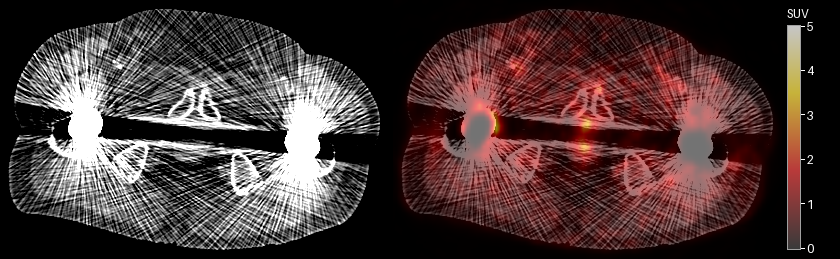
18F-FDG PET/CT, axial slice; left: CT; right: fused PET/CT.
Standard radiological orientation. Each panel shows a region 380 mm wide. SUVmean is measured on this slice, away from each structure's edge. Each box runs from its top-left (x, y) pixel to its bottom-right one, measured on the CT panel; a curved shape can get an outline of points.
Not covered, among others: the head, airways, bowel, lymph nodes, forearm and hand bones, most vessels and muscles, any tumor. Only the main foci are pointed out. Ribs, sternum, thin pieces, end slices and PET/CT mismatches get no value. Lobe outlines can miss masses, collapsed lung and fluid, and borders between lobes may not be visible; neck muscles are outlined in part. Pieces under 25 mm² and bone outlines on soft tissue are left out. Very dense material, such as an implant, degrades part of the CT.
The slice passes through the pelvis.
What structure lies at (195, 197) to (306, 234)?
Left gluteus maximus, SUVmean 0.7.
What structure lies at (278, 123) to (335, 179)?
Left femur, SUVmean 0.2.
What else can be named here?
Right hip bone: (102, 140) to (154, 182); SUVmean 1.1
Left hip bone: (230, 149) to (263, 194); SUVmean 1.0
Right femur: (48, 105) to (104, 159); SUVmean 0.5
Left pubic bone: (198, 85) to (221, 125); SUVmean 1.2
Right gluteus maximus: (41, 163) to (161, 227); SUVmean 0.7
Right pubic bone: (165, 88) to (194, 124); SUVmean 1.4